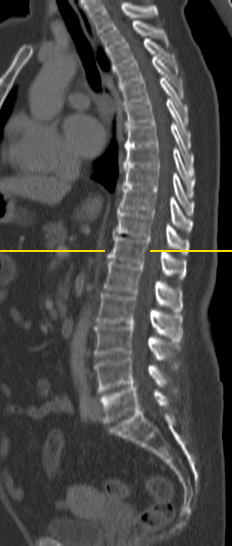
The yellow line on this side view shows where the following axial slice lies.
The line crosses the T12 vertebral body.
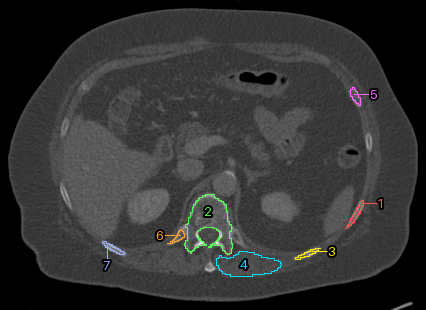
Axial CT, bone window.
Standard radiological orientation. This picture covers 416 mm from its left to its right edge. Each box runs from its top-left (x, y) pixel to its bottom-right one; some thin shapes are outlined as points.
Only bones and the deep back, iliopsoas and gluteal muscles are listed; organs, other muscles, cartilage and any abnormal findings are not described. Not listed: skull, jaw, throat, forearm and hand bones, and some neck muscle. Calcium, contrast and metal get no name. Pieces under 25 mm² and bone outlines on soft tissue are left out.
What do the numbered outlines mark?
1: left rib 10
2: T12
3: left rib 11
4: left paraspinal muscles
5: left rib 8
6: right rib 12
7: right rib 11
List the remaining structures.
Part of T11: (205, 263) to (214, 271)
Left rib 9: (365, 132) to (371, 150)
Left rib 12: (234, 231) to (244, 245)
Right rib 9: (61, 117) to (69, 134)
Right rib 10: (59, 183) to (70, 208)
Right paraspinal muscles: (139, 248) to (203, 273)